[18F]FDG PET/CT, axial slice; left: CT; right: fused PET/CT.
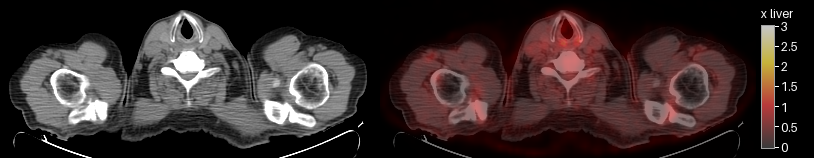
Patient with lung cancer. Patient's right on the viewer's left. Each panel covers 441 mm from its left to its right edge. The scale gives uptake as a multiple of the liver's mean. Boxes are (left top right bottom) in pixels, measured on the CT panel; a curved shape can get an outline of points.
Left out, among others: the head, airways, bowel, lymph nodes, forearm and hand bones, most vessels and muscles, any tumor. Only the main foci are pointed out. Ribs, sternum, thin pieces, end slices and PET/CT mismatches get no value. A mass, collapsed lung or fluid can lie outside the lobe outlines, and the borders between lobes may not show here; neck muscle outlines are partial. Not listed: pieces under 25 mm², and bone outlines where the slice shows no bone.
Lower neck.
| Structure | Location | Uptake |
|---|---|---|
| left lobe of the thyroid | (202 36 208 46) | - |
| right lobe of the thyroid | (164 37 168 42) | - |
| left paraspinal muscles (part) | (193 83 211 103) | about 0.4 x liver |
| right paraspinal muscles (part) | (158 82 180 104) | about 0.4 x liver |
| left clavicle | (266 101 287 123) | about 0.2 x liver |
| right clavicle | (94 101 106 118) | - |
| left humerus | (289 64 328 108) | about 0.1 x liver |
| right humerus | (51 68 87 107) | about 0.2 x liver |
| left scapula | (288 103 314 125) | about 0.3 x liver |
| right scapula | (70 98 96 122) | about 0.3 x liver |
| cervical vertebrae (parts of two levels) | (169 52 203 70) and outline 165,67 173,70 185,81 192,80 200,71 211,68 218,68 219,70 208,76 200,77 187,89 174,74 162,70 and (162 71 171 74) | - |